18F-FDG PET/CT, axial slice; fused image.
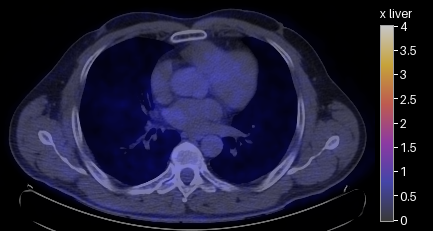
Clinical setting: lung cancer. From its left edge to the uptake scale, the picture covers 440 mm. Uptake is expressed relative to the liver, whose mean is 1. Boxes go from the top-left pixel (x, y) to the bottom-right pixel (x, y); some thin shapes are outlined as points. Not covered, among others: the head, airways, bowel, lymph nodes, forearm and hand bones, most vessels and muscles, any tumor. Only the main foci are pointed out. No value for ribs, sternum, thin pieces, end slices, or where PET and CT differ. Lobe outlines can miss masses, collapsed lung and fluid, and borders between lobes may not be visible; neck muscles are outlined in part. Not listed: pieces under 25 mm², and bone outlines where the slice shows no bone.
The slice passes through the chest.
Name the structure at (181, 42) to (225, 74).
Right ventricle, mean uptake 0.4 times the liver's.
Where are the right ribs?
At (81, 48) to (102, 80) and (72, 110) to (81, 145) and outline (91, 163) (105, 175) (109, 182) (110, 189) (99, 182) (91, 173) (88, 167) (91, 167) and outline (170, 164) (172, 166) (170, 178) (150, 192) (132, 193) (134, 187) (161, 175).
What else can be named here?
Right upper lobe: (142, 40) to (164, 44)
Left ribs: (270, 41) to (292, 66) and (297, 100) to (304, 136) and outline (286, 159) (289, 161) (292, 159) (292, 161) (285, 171) (273, 183) (260, 190) (267, 177) and outline (203, 164) (213, 176) (237, 187) (237, 190) (224, 190) (207, 180) (201, 173)
Right atrium: (150, 62) to (170, 99); mean uptake 0.4 times the liver's
Right middle lobe: (81, 40) to (169, 123); mean uptake 0.3 times the liver's
Left ventricle: (227, 63) to (243, 90)
Vertebrae (parts of two levels): (173, 143) to (202, 170) and outline (176, 166) (180, 169) (178, 175) (182, 185) (176, 185) (165, 192) (158, 192) (161, 186) (174, 177) and (191, 170) to (201, 184) and (177, 186) to (197, 197) and (203, 186) to (214, 191)
Left scapula: outline (333, 136) (338, 138) (336, 146) (330, 149) (325, 148) (306, 166) (292, 173) (288, 173) (292, 168) (303, 166)
Left lower lobe: (211, 117) to (295, 182); mean uptake 0.3 times the liver's
Left atrium: (167, 98) to (219, 130); mean uptake 0.5 times the liver's
Right deep back muscles: (147, 190) to (181, 209); mean uptake 0.3 times the liver's
Left deep back muscles: (191, 191) to (230, 208); mean uptake 0.3 times the liver's
Right scapula: outline (40, 131) (49, 133) (54, 145) (58, 148) (58, 152) (70, 164) (83, 169) (86, 173) (71, 167) (54, 151) (52, 145) (42, 142) (39, 137)
Left upper lobe: (234, 37) to (296, 122); mean uptake 0.2 times the liver's
Myocardium: (207, 51) to (257, 107); mean uptake 0.7 times the liver's
Right lower lobe: (81, 109) to (180, 183); mean uptake 0.4 times the liver's
Aorta: (170, 69) to (201, 95) and (201, 134) to (223, 158); mean uptake 0.6 times the liver's
Sternum: (171, 29) to (206, 42)